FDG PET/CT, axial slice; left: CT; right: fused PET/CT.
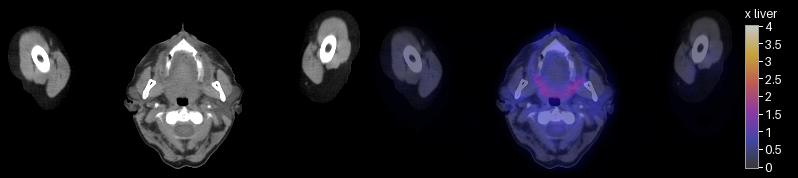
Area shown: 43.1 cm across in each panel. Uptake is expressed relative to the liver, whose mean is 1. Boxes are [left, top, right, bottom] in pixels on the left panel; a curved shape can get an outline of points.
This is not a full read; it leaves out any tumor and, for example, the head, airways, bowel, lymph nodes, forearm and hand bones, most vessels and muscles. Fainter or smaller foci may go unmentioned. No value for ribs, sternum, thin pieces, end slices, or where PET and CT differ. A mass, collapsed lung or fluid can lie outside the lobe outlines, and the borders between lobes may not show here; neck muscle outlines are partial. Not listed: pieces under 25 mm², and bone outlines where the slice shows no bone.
Level of the upper cervical spine.
Structures:
Left humerus: [321, 34, 336, 60]; about 0.2 x liver
Right humerus: [31, 44, 48, 70]; about 0.2 x liver
Cervical vertebrae (parts of two levels): [166, 111, 177, 123] and [178, 111, 188, 121] and [190, 112, 201, 123] and [157, 113, 162, 118]
There is a focus of increased uptake at the level of the upper neck, left of the midline, in front of the spine (up to 1.6 x liver), at [196, 82, 205, 92]. Focal uptake at the level of the upper neck, right of the midline, in front of the spine, at [169, 85, 174, 92]: up to 1.5 x liver.